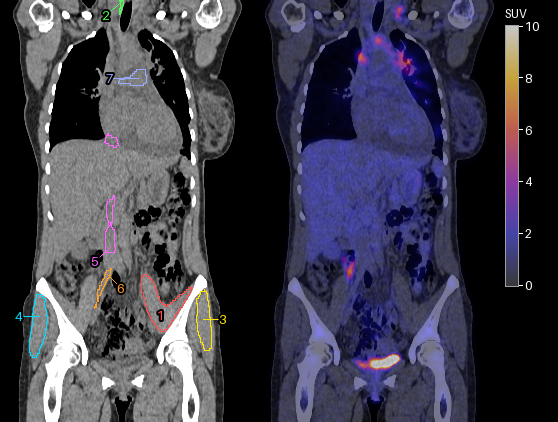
PET/CT with FDG, coronal reformat; CT on the left, PET fused with CT on the right.
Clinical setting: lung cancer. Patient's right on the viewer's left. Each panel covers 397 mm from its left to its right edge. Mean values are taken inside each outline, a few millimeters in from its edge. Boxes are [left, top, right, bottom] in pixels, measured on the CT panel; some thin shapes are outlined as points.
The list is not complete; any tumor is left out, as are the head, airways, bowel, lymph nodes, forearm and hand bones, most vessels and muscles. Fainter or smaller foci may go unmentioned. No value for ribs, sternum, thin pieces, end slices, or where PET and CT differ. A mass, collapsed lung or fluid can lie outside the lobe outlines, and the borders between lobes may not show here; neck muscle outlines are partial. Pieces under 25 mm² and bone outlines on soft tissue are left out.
The plane lies in the middle of the trunk.
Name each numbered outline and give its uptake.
1: left iliopsoas, SUVmean 0.5
2: right thyroid lobe
3: left gluteus medius, SUVmean 0.5
4: right gluteus medius, SUVmean 0.5
5: inferior vena cava
6: right iliac artery
7: pulmonary artery, SUVmean 1.2
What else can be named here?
Urinary bladder: [101, 356, 145, 368]; peak above SUV 10, the top of the scale
Right kidney: [71, 244, 87, 258]; SUVmean 1.7
Liver: [50, 141, 170, 260]; SUVmean 1.6
Left lower lobe: [180, 146, 190, 157]
Right lower lobe: [49, 94, 102, 147]; SUVmean 0.4
Right middle lobe: [55, 79, 98, 119]; SUVmean 0.6
Left upper lobe: outline 143,30 165,45 173,54 173,63 175,64 173,70 175,71 178,68 177,72 179,71 182,77 187,101 189,121 186,127 190,139 189,145 183,145 183,133 179,122 171,107 161,97 151,76 152,73 155,77 159,77 166,68 161,63 159,55 154,57 152,53 154,45 149,38 146,40 150,43 150,48 142,46 138,36; SUVmean 0.8
Right upper lobe: [60, 30, 108, 83]; SUVmean 0.4
Pancreas: [137, 186, 146, 205] and [115, 203, 121, 213]; SUVmean 1.8
Spleen: [180, 158, 187, 172]
Stomach: [146, 169, 169, 203]; SUVmean 1.8
Left thyroid lobe: [132, 0, 138, 14]
Myocardium: outline 150,99 163,103 173,114 176,128 178,129 176,136 172,132 171,122 167,114 157,106 146,104 146,101 and outline 134,126 140,129 140,132 143,133 148,139 157,143 149,143 140,140 134,130; SUVmean 1.3
Left atrium: [127, 101, 143, 121] and [115, 96, 123, 108]
Right atrium: [99, 98, 128, 138]; SUVmean 1.0
Left ventricle: [135, 105, 173, 143]; SUVmean 1.3
Aorta: [118, 212, 129, 245] and [121, 51, 139, 70]; SUVmean 1.2
Left common iliac artery: [123, 251, 131, 269]
Left iliac artery: [141, 296, 143, 303]
Left common iliac vein: [113, 257, 123, 273]
Left external iliac vein: [147, 317, 154, 331]
Right iliac vein: [89, 309, 96, 323]
Right common iliac vein: [103, 261, 110, 273]
Left gluteus minimus: [186, 302, 199, 352]; SUVmean 0.6
Right gluteus minimus: [44, 300, 57, 352]; SUVmean 0.6
Right iliopsoas: [52, 276, 96, 331]; SUVmean 0.6
Left ilium and acetabulum: outline 199,274 205,279 206,284 193,298 188,308 184,323 184,333 187,340 165,346 162,351 163,359 159,363 156,355 159,343 192,292; SUVmean 1.3
Left pubic bone: [132, 375, 142, 385]
Right ilium and acetabulum: outline 39,278 45,279 48,290 53,294 62,312 76,331 79,332 87,354 84,365 81,352 75,350 70,344 58,344 57,338 60,328 56,311 49,298 35,288; SUVmean 1.2
Right inferior pubic (ischiopubic) ramus: [101, 377, 112, 387]
Left clavicle: [157, 11, 164, 20]
Right clavicle: [82, 11, 90, 20]
Left femur: [165, 341, 198, 421]; SUVmean 0.8
Right femur: [43, 343, 78, 421]; SUVmean 0.8
Left humerus: [196, 0, 221, 27]; SUVmean 0.9
Right humerus: [29, 0, 52, 25]; SUVmean 0.3
Left scapula: [183, 11, 185, 16]
Right scapula: [38, 21, 52, 33] and [62, 11, 68, 18]; SUVmean 0.9
Right ribs: [86, 32, 95, 38] and [68, 45, 72, 52] and [58, 64, 61, 74] and [52, 84, 54, 95] and [49, 103, 51, 113] and [45, 124, 48, 132] and [45, 141, 48, 151] and [46, 163, 49, 172] and [45, 186, 48, 192] and [48, 212, 51, 218]
Left ribs: [153, 34, 163, 42] and [172, 51, 176, 59] and [181, 69, 185, 80] and [186, 90, 189, 98] and [188, 109, 192, 117] and [191, 129, 193, 140] and [191, 152, 194, 164] and [191, 176, 193, 187] and [191, 195, 194, 205]
A focus of increased uptake lies in the chest, near the midline, next to the right upper lobe, at [104, 51, 115, 65]; peak SUV 6.4 in this picture. There is a focus of increased uptake in the chest, left of the midline, next to the left upper lobe (peak SUV 6.1 in this picture), at [140, 49, 164, 74]. Focal uptake in the chest, near the midline, at [121, 36, 137, 50]: peak SUV 5.7 in this picture. There is a focus of increased uptake in the lower neck, left of the midline (peak SUV 5.6 in this picture), at [142, 6, 151, 20]. A focus of increased uptake lies in the left lung field, in or next to the left upper lobe, at [164, 83, 168, 85]; peak SUV 3.0 in this picture. There is a focus of increased uptake in the chest, near the midline (peak SUV 2.6 in this picture), at [113, 47, 115, 50].
There is also increased uptake at [94, 263, 101, 277] (peak SUV 7.1 in this picture), outside the named organs.